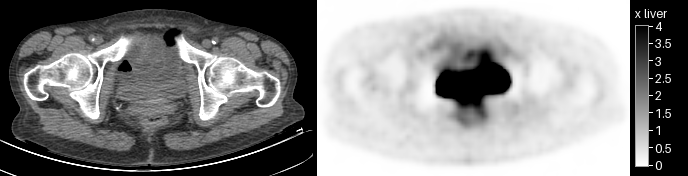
18F-FDG PET/CT, axial slice; left: CT; right: PET, darker meaning more uptake.
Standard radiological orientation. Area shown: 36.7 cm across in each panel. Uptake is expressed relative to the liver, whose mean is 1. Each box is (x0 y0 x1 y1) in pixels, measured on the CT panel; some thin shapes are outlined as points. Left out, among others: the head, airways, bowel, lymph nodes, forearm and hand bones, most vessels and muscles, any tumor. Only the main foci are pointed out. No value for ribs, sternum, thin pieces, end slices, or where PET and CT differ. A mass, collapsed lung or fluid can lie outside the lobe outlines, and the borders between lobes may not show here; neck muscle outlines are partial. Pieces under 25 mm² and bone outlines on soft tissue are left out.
Pelvis.
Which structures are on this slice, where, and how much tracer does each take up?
Outlined structures:
- Urinary bladder: (129 37 182 97); peak above 4 times the liver's mean, the top of the scale
- Left femoral artery: (211 37 218 44)
- Right femoral artery: (89 35 94 41)
- Left femoral vein: (202 39 210 47)
- Right femoral vein: (95 36 102 43)
- Left gluteus maximus: outline 260,110 274,111 276,114 264,124 201,146 175,150 168,144 170,135 195,133; mean uptake 0.5 times the liver's
- Right gluteus maximus: (35 107 131 150); mean uptake 0.4 times the liver's
- Left iliopsoas: (221 37 246 55); mean uptake 0.5 times the liver's
- Right iliopsoas: (64 35 85 49)
- Left acetabulum, superior pubic ramus and ischium: outline 181,39 200,51 216,56 215,62 204,70 204,81 227,98 209,119 200,118 198,71 194,64 180,56; mean uptake 1.0 times the liver's
- Right acetabulum, superior pubic ramus and ischium: outline 123,37 131,39 131,43 119,59 110,61 102,71 97,101 99,114 96,118 90,118 69,94 96,80 98,70 88,56 110,47; mean uptake 0.9 times the liver's
- Left femur: (209 57 280 106); mean uptake 0.3 times the liver's
- Right femur: (24 53 92 100); mean uptake 0.4 times the liver's
Increased uptake in or close to the urinary bladder lies at (118 44 194 123); peak above 4 times the liver's mean, the top of the scale.
There is increased uptake at (140 118 150 124) (peak uptake 2.3 times the liver's mean).